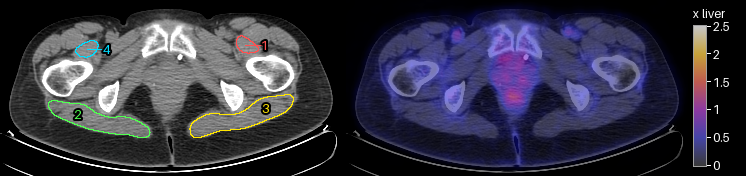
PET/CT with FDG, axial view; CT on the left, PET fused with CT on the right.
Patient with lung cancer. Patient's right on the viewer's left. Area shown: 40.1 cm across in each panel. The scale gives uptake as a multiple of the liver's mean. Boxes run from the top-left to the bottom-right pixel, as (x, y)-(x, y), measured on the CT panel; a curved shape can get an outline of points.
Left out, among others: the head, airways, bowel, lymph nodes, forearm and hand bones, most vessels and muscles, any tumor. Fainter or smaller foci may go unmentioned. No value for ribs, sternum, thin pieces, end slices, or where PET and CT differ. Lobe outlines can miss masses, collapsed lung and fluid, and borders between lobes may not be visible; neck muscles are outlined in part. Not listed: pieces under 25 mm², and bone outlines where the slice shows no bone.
Pelvis.
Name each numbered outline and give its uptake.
1: left iliopsoas, mean uptake 0.2 times the liver's
2: right gluteus maximus, mean uptake 0.2 times the liver's
3: left gluteus maximus, mean uptake 0.2 times the liver's
4: right iliopsoas, mean uptake 0.3 times the liver's
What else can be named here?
Left pubic bone: (170, 25)-(195, 58); mean uptake 0.6 times the liver's
Left ischium: (221, 81)-(242, 110); mean uptake 0.4 times the liver's
Right pubic bone: (141, 24)-(167, 57); mean uptake 0.6 times the liver's
Right ischium: (99, 82)-(118, 111); mean uptake 0.5 times the liver's
Left femur: (246, 55)-(293, 91); mean uptake 0.2 times the liver's
Right femur: (43, 60)-(92, 96); mean uptake 0.3 times the liver's